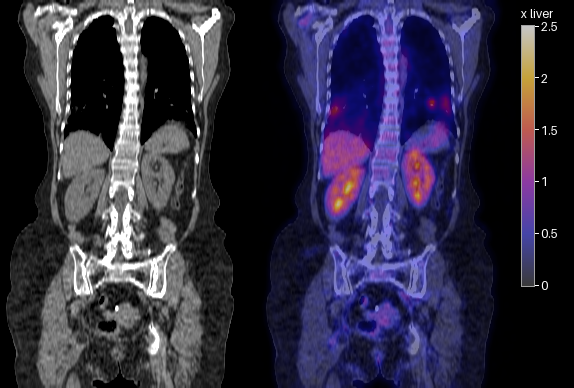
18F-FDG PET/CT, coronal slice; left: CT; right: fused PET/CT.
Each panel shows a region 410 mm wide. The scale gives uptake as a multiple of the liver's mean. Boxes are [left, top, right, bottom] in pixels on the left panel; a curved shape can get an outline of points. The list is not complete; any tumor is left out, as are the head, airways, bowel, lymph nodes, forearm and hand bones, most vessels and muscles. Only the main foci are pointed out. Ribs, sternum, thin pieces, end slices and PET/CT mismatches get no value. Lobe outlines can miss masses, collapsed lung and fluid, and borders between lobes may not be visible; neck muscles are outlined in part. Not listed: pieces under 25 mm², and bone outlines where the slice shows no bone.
The plane lies in the back part of the trunk.
The left kidney is at [142, 153, 175, 209], mean uptake 1.2 times the liver's. Right kidney, [65, 169, 103, 221], mean uptake 1.2 times the liver's. The liver is at [63, 131, 108, 177], mean uptake on this slice 1.1 times the whole liver's mean. Left lower lobe, [141, 31, 188, 143], mean uptake 0.3 times the liver's. Right lower lobe: [70, 59, 123, 149] and [65, 119, 73, 134] and [74, 125, 77, 127]. The right middle lobe is at [72, 84, 75, 90]. Left upper lobe at outline 149,19 154,19 155,22 158,19 159,22 165,22 166,25 170,25 177,34 178,40 168,30 143,30 143,25. The right upper lobe is at [72, 19, 120, 83], mean uptake 0.3 times the liver's. The spleen is at [146, 125, 188, 152], mean uptake 0.7 times the liver's. Aorta at [140, 56, 147, 83]. Left deep back muscles at [135, 0, 147, 12]. Right deep back muscles: [112, 0, 124, 12]. Left gluteus maximus [172, 285, 201, 387]: mean uptake 0.2 times the liver's. Right gluteus maximus, [38, 275, 77, 384], mean uptake 0.3 times the liver's. Left gluteus medius, [167, 253, 186, 306], mean uptake 0.2 times the liver's. Right gluteus medius [61, 253, 73, 293]: mean uptake 0.3 times the liver's. The left psoas is at [137, 178, 145, 209]. Right psoas: [97, 178, 107, 215]. The left ilium is at [149, 244, 175, 296], mean uptake 0.4 times the liver's. Left hip bone at [148, 322, 158, 356]. Right ilium [69, 244, 89, 293]: mean uptake 0.5 times the liver's. Sacrum, [86, 257, 153, 293], mean uptake 0.4 times the liver's. Right clavicle at [53, 6, 76, 18]. The left scapula is at outline 213,9 217,9 219,18 205,31 202,41 203,62 200,34 194,30 192,25 197,25 198,28 199,25 207,22 211,18 and [198, 66, 203, 99], mean uptake 0.3 times the liver's. Right scapula at outline 67,16 70,16 72,24 71,30 66,31 58,47 58,102 60,112 56,112 57,56 56,31 53,25 55,22 65,22 and [35, 6, 52, 18]. The vertebrae (parts of 18 levels) are at [128, 0, 133, 2] and [124, 6, 134, 15] and [111, 9, 126, 21] and [132, 9, 147, 21] and [119, 22, 127, 37] and [130, 22, 137, 37] and [121, 38, 137, 49] and [123, 50, 137, 65] and [125, 63, 137, 74] and [126, 75, 137, 87] and [126, 88, 137, 99] and [124, 100, 137, 115] and [121, 116, 138, 127] and [118, 128, 139, 146] and [113, 147, 138, 165] and [111, 166, 136, 187] and [109, 185, 117, 196] and [128, 188, 133, 199] and [102, 203, 117, 234] and [123, 203, 139, 234] and [105, 225, 137, 249] and [139, 235, 143, 237] and [123, 241, 149, 256] and [105, 244, 115, 256], mean uptake 0.7 times the liver's. Right ribs at outline 103,9 108,9 108,12 111,13 111,15 98,15 97,18 93,18 92,21 89,21 88,24 85,24 86,19 88,19 89,16 96,16 97,13 102,13 and [113, 25, 118, 27] and [73, 34, 77, 43] and [69, 50, 71, 58] and [67, 66, 69, 71] and [67, 78, 69, 87] and [67, 91, 69, 99] and [66, 103, 68, 115] and [61, 122, 63, 130] and [60, 144, 62, 152]. Left ribs at [151, 9, 170, 21] and [138, 22, 143, 27] and [179, 31, 183, 40] and [138, 34, 139, 40] and [186, 44, 189, 52] and [189, 56, 191, 65] and [190, 72, 193, 80] and [191, 88, 194, 96] and [192, 103, 194, 112] and [197, 128, 199, 137] and [196, 153, 198, 162] and [192, 191, 195, 196].
On PET there is increased uptake at [75, 200, 80, 206] and [85, 185, 90, 193], in or next to the right kidney (highest among them: peak uptake 2.3 times the liver's mean).